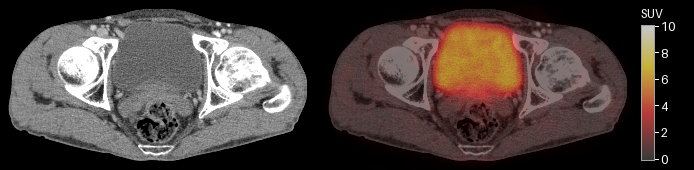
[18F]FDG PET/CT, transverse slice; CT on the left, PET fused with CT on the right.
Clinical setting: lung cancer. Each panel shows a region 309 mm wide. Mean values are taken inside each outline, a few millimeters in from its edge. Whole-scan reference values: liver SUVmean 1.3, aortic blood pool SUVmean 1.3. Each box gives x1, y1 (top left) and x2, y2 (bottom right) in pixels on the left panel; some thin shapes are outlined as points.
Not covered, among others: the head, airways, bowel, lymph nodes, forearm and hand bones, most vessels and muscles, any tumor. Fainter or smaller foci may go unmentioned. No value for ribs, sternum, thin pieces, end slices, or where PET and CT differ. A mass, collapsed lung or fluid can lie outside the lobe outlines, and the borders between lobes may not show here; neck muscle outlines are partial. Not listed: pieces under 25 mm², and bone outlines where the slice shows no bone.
Pelvis.
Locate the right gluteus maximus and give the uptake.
At x1=17 y1=106 x2=135 y2=156; SUVmean 0.6.
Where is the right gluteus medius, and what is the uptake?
At x1=11 y1=65 x2=45 y2=111; SUVmean 0.7.
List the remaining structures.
Left femur: x1=215 y1=46 x2=271 y2=93 and x1=265 y1=87 x2=290 y2=112; SUVmean 0.4
Right external iliac or femoral vein: x1=97 y1=26 x2=107 y2=36
Right femur: x1=57 y1=45 x2=98 y2=84; SUVmean 0.4
Coccyx or lowest sacrum: x1=143 y1=146 x2=167 y2=155
Right ilium and acetabulum: x1=68 y1=37 x2=116 y2=108; SUVmean 0.6
Right external iliac or femoral artery: x1=90 y1=25 x2=96 y2=30
Right iliopsoas: x1=54 y1=23 x2=89 y2=39; SUVmean 0.6
Left gluteus maximus: x1=179 y1=111 x2=286 y2=155; SUVmean 0.6
Left iliopsoas: x1=233 y1=29 x2=259 y2=45; SUVmean 0.6
Urinary bladder: x1=149 y1=60 x2=180 y2=85; peak SUV 6.2 in this picture
Right gluteus minimus: x1=36 y1=72 x2=67 y2=98
Left hip bone around the acetabulum: outline 194,34 211,39 218,37 229,43 224,53 213,57 212,70 215,72 216,68 218,79 226,88 242,95 238,101 214,108 202,116 200,111 208,94 208,68 202,52 194,45; SUVmean 0.8
Increased uptake in or close to the urinary bladder lies at x1=115 y1=25 x2=200 y2=91; peak SUV 6.5 in this picture.